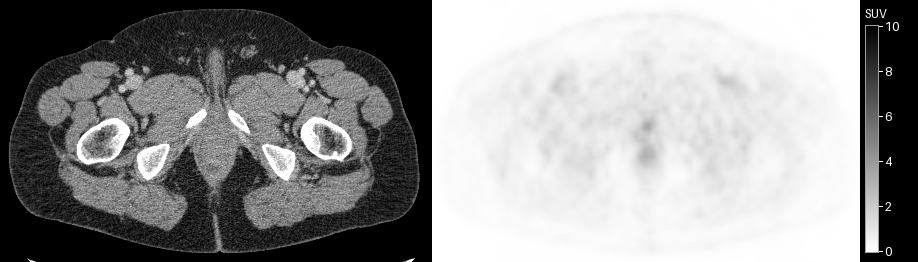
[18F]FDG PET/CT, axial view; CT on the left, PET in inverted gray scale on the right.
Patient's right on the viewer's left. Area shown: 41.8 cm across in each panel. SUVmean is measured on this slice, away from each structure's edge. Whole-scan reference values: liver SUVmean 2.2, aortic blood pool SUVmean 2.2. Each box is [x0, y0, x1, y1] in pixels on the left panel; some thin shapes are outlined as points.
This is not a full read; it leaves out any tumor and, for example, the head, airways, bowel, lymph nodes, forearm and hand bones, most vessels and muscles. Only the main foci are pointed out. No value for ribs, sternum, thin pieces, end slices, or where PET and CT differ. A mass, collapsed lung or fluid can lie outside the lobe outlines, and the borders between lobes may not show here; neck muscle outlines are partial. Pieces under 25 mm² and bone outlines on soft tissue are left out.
The slice passes through the pelvis.
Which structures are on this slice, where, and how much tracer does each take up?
| Structure | Location | Uptake |
|---|---|---|
| left gluteus maximus | [248, 170, 369, 226] | SUVmean 0.6 |
| right gluteus maximus | [65, 168, 184, 226] | SUVmean 0.6 |
| left iliopsoas | [306, 99, 324, 116] | SUVmean 1.0 |
| right iliopsoas | [103, 94, 125, 116] | SUVmean 1.1 |
| left ischium | [260, 144, 295, 180] | SUVmean 1.2 |
| left pubic bone | [228, 110, 252, 138] | - |
| right ischium | [137, 144, 168, 180] | SUVmean 1.2 |
| right pubic bone | [185, 110, 205, 129] | - |
| left femur | [300, 117, 352, 160] | SUVmean 0.8 |
| right femur | [76, 118, 129, 163] | SUVmean 0.8 |